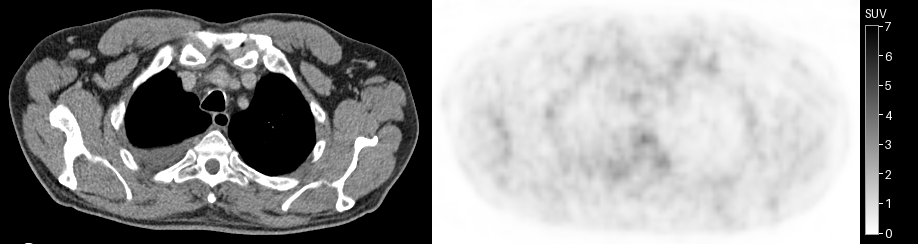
PET/CT with FDG, axial slice; CT on the left, PET in inverted gray scale on the right.
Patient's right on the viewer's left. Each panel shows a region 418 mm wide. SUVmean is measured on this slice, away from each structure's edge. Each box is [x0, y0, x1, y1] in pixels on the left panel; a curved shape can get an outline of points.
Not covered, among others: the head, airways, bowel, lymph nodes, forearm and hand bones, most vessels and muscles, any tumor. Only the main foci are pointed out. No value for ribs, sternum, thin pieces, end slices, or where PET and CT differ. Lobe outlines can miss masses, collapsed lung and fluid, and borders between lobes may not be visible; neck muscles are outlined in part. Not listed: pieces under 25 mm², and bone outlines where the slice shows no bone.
The slice passes through the chest.
[{"structure": "left upper lobe", "location": "[229, 74, 314, 173]", "uptake": "SUVmean 0.6"}, {"structure": "right upper lobe", "location": "[126, 71, 211, 147]", "uptake": "SUVmean 0.8"}, {"structure": "left deep back muscles", "location": "[218, 182, 249, 204]", "uptake": "SUVmean 1.0"}, {"structure": "right deep back muscles", "location": "[172, 179, 206, 203]", "uptake": "SUVmean 1.1"}, {"structure": "left clavicle", "location": "[235, 49, 258, 67]", "uptake": "SUVmean 1.8"}, {"structure": "right clavicle", "location": "[179, 43, 204, 64]", "uptake": "SUVmean 1.6"}, {"structure": "left scapula", "location": "outline 359,136 376,136 377,141 359,151 356,165 343,184 342,192 353,201 350,207 338,210 336,188 323,181 317,187 305,189 284,208 285,203 308,183 321,179 329,184 337,181 352,161 354,144", "uptake": "SUVmean 1.2"}, {"structure": "right scapula", "location": "outline 60,105 74,116 88,151 104,157 116,169 130,189 130,200 115,172 100,161 92,162 83,155 73,161 76,187 73,189 60,182 67,138 50,122 50,113", "uptake": "SUVmean 1.6"}, {"structure": "sternum", "location": "[192, 32, 249, 48]"}, {"structure": "vertebrae (parts of two levels)", "location": "[195, 131, 231, 153] and [175, 156, 248, 186] and [209, 193, 214, 201]", "uptake": "SUVmean 2.2"}, {"structure": "right ribs", "location": "outline 167,47 171,48 169,63 133,89 135,80 152,66 156,56 and [112, 105, 125, 129] and [121, 150, 137, 169] and outline 190,150 195,155 194,160 175,172 171,180 156,178 161,171 181,161"}, {"structure": "left ribs", "location": "outline 269,39 271,46 285,57 295,83 285,73 273,72 264,63 and [310, 104, 323, 121] and [313, 140, 323, 161] and outline 232,152 254,171 264,176 294,179 295,184 278,189 256,181 255,173 250,177 232,166"}]